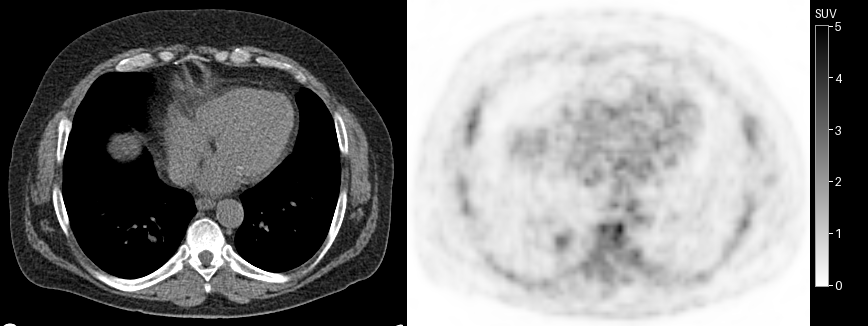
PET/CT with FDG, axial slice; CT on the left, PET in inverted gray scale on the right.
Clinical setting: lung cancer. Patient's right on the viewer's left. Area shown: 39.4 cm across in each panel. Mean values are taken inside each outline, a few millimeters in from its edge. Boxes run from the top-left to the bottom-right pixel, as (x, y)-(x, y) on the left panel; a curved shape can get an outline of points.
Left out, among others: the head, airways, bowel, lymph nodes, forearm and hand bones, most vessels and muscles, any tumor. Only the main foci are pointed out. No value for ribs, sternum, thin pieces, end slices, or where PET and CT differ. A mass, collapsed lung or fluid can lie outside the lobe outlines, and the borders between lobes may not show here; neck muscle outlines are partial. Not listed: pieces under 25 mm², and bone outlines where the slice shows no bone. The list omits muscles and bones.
Thoracic level.
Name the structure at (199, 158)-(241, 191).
Left atrium, SUVmean 1.7.
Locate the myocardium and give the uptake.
Outline (268, 92) (280, 92) (289, 98) (297, 114) (297, 124) (281, 164) (261, 181) (244, 182) (245, 175) (270, 161) (281, 142) (288, 124) (288, 109) (284, 101) (271, 99) (265, 102) (216, 157) (214, 140) (247, 106); SUVmean 1.1.
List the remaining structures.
Right middle lobe: (74, 72)-(152, 131); SUVmean 0.3
Left upper lobe: (291, 89)-(337, 154); SUVmean 0.4
Left ventricle: (217, 100)-(287, 177); SUVmean 1.6
Inferior vena cava: (168, 169)-(193, 185)
Right lower lobe: (64, 115)-(195, 278); SUVmean 0.6
Left lower lobe: (236, 142)-(340, 271); SUVmean 0.6
Aorta: (216, 198)-(243, 227); SUVmean 1.9
Right ventricle: (187, 86)-(267, 142); SUVmean 1.6
Right atrium: (165, 120)-(206, 182); SUVmean 1.6